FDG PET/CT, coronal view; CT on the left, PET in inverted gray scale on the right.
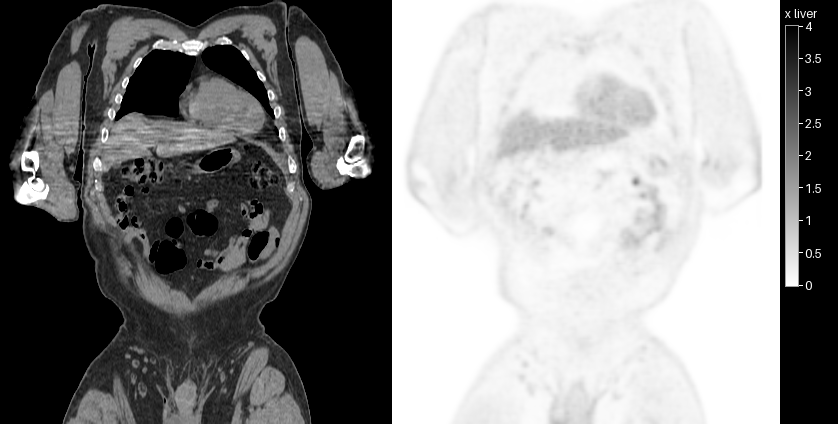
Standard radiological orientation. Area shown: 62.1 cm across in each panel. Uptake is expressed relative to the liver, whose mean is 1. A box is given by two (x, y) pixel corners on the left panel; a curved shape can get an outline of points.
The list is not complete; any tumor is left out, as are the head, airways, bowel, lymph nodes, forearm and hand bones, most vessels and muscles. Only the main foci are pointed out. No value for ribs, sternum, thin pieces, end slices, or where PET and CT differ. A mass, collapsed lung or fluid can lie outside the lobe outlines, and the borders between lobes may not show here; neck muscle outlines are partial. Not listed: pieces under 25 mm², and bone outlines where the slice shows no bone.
The plane lies in the front part of the trunk.
Structures:
- Gallbladder: (113, 161)-(120, 168)
- Liver: (103, 114)-(234, 172); here 0.9 times the whole liver's mean
- Middle lobe of the right lung: (116, 83)-(184, 119); about 0.1 x liver
- Upper lobe of the left lung: outline (224, 45) (228, 45) (238, 51) (255, 73) (266, 92) (267, 104) (272, 111) (272, 117) (265, 110) (261, 101) (242, 85) (233, 82) (227, 76) (207, 67) (203, 63) (202, 54) (206, 49) (223, 47); about 0.1 x liver
- Upper lobe of the right lung: (129, 51)-(194, 83); about 0.1 x liver
- Stomach with its contents: (194, 148)-(239, 173); about 0.1 x liver
- Heart muscle: (225, 90)-(264, 134); about 0.8 x liver
- Left ventricle: (234, 98)-(259, 128); about 0.9 x liver
- Right ventricle: (191, 77)-(236, 132); about 0.8 x liver
- Left humerus: (344, 135)-(364, 162); about 0.3 x liver
- Right humerus: (21, 150)-(43, 190); about 0.2 x liver
- Sternum: (181, 39)-(202, 53)
- Right ribs: (153, 39)-(161, 48) and (134, 58)-(141, 67) and (121, 77)-(127, 87) and (115, 94)-(120, 102) and (109, 109)-(114, 119) and (102, 128)-(107, 142) and (94, 158)-(100, 170)
- Left ribs: (222, 38)-(231, 44) and (242, 51)-(249, 59) and (258, 71)-(264, 80) and (268, 90)-(273, 98) and (274, 107)-(279, 117) and (279, 128)-(284, 140) and (289, 156)-(295, 172)